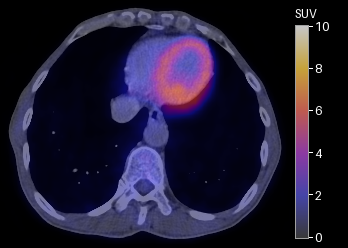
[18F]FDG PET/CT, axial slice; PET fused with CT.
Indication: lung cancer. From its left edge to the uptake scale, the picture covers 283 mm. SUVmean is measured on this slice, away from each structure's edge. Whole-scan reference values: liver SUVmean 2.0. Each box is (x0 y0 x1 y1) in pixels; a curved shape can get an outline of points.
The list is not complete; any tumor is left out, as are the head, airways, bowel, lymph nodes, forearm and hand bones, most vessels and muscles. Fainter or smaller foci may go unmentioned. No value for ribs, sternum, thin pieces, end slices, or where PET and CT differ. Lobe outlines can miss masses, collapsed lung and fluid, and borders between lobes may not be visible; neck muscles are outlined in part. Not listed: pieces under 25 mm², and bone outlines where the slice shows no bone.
Chest.
Structures:
Left lower lobe: (164 66 263 211); SUVmean about 0.4, well below the liver
Right lower lobe: (29 46 148 211); SUVmean about 0.4, well below the liver
Right middle lobe: (72 26 145 68); SUVmean about 0.2, well below the liver
Left upper lobe: (212 41 235 71)
Myocardium: (155 37 214 105); SUVmean about 5.1, well above the liver
Left ventricle: (170 43 206 91); SUVmean about 2.9, above the liver
Right ventricle: (126 35 183 88); SUVmean about 2.1, similar to the liver
Aorta: (142 120 168 145); SUVmean about 1.4, below the liver
Inferior vena cava: (110 97 138 122); SUVmean about 1.3, below the liver
Left deep back muscles: (147 208 198 231); SUVmean about 0.7
Right deep back muscles: (95 205 137 228); SUVmean about 0.7
Vertebrae (parts of two levels): (115 146 171 214) and (138 208 146 224); SUVmean about 1.9
Right ribs: (70 32 75 40) and (33 71 48 90) and (24 108 32 128) and (24 143 29 167) and (89 180 124 214) and (35 191 63 217)
Left ribs: (224 46 231 51) and (246 72 258 90) and (259 108 269 125) and (261 142 266 164) and (235 183 257 211) and (190 211 214 219)